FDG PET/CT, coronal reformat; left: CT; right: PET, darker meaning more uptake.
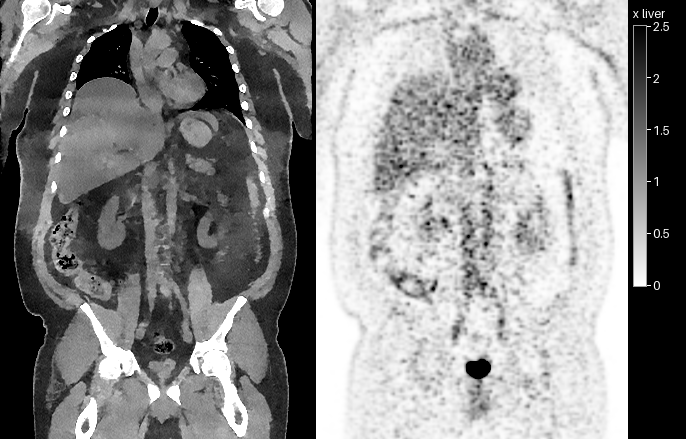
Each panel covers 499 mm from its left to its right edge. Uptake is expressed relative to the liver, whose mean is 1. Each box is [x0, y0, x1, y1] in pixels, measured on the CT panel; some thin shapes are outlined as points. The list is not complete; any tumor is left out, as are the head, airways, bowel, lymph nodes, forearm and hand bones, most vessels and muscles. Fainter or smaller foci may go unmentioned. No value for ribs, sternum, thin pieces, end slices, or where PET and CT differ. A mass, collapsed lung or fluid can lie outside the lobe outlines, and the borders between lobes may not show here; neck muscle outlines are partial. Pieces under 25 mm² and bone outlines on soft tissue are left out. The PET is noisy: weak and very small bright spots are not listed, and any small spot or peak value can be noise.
The plane lies in the middle of the trunk.
Anatomy and uptake:
Urinary bladder: [149, 360, 174, 374]; peak above 2.5 times the liver's mean, the top of the scale
Right kidney: [98, 195, 125, 247]
Liver: [58, 78, 165, 202] and [178, 110, 214, 122]; mean uptake on this slice 1.0 times the whole liver's mean
Left lower lobe: outline 229,94 237,94 244,122 231,110 222,108 221,105 220,107 212,108 192,108 200,100 216,100; mean uptake 0.2 times the liver's
Right middle lobe: [77, 59, 128, 88]; mean uptake 0.3 times the liver's
Left upper lobe: [182, 21, 237, 100]; mean uptake 0.3 times the liver's
Right upper lobe: [83, 24, 130, 63]; mean uptake 0.3 times the liver's
Pancreas: [190, 158, 214, 174]; mean uptake 0.7 times the liver's
Stomach: [180, 116, 211, 145]; mean uptake 1.0 times the liver's; in or next to it: peak above 2.5 times the liver's mean, the top of the scale
Right thyroid lobe: [144, 8, 146, 12]
Myocardium: [174, 70, 203, 107]; mean uptake 1.2 times the liver's
Left atrium: [158, 74, 180, 98]; mean uptake 1.1 times the liver's
Right atrium: [136, 80, 159, 103]; mean uptake 1.1 times the liver's
Left ventricle: [173, 76, 195, 100]; mean uptake 1.1 times the liver's
Aorta: [141, 31, 169, 73] and [166, 181, 176, 235]; mean uptake 1.1 times the liver's
Left iliac artery: outline 169,279 174,281 184,299 185,308 187,309 187,327 185,328 182,328 185,315 183,314 179,299 176,297 169,283
Right iliac artery: [148, 285, 154, 310] and [140, 321, 144, 325]
Left iliac vein: [155, 269, 170, 297] and [183, 328, 191, 342]; mean uptake 1.0 times the liver's
Right iliac vein: [146, 265, 154, 288] and [136, 328, 143, 339]; mean uptake 1.4 times the liver's
Inferior vena cava: [141, 164, 157, 255] and [149, 103, 160, 117]; mean uptake 1.1 times the liver's
Portal and splenic vein: [117, 143, 132, 149] and [185, 158, 192, 163]
Pulmonary artery: [155, 48, 176, 67]; mean uptake 1.1 times the liver's
Left gluteus medius: [235, 309, 263, 358]; mean uptake 0.3 times the liver's
Right gluteus medius: [56, 321, 82, 365]; mean uptake 0.2 times the liver's
Left gluteus minimus: [228, 314, 243, 363]; mean uptake 0.3 times the liver's
Right gluteus minimus: [80, 314, 95, 352]; mean uptake 0.2 times the liver's
Left iliopsoas: [188, 270, 235, 339]; mean uptake 0.3 times the liver's
Right iliopsoas: [94, 275, 139, 347]; mean uptake 0.3 times the liver's
Left ilium and acetabulum: outline 238,296 243,296 245,302 235,311 231,325 223,336 225,348 211,348 205,359 198,360 199,370 196,372 190,367 189,363 194,345 197,341 200,343 201,341 209,340 221,327; mean uptake 0.4 times the liver's
Left pubic bone: [166, 383, 179, 403]; mean uptake 0.7 times the liver's
Right hip bone around the acetabulum: outline 84,303 88,304 92,314 111,343 116,348 129,350 132,353 135,362 139,366 139,373 124,373 121,370 120,363 117,363 109,355 102,352 100,341 93,329 91,319 80,307; mean uptake 0.4 times the liver's
Right pubic bone: [147, 380, 159, 400]; mean uptake 0.9 times the liver's
Left femur: outline 210,350 221,350 228,356 229,378 247,414 246,429 242,437 238,437 224,415 224,386 220,379 214,374 206,374 202,369 203,356; mean uptake 0.3 times the liver's
Right femur: [75, 398, 96, 438] and [99, 356, 120, 378]; mean uptake 0.3 times the liver's
Left humerus: [257, 0, 284, 15]; mean uptake 0.4 times the liver's
Right humerus: outline 23,0 48,0 50,13 38,19 26,31 20,41 20,47 17,49 14,59 10,62 11,51 18,40 21,26 23,25 23,11 21,10; mean uptake 0.4 times the liver's
Left scapula: [235, 0, 263, 19]; mean uptake 0.5 times the liver's
Right scapula: [48, 1, 70, 22]; mean uptake 0.5 times the liver's
Right ribs: [103, 24, 115, 32] and [87, 36, 93, 42] and [76, 54, 81, 60] and [70, 73, 76, 79] and [65, 91, 70, 98] and [63, 108, 68, 114] and [61, 126, 64, 135] and [55, 153, 59, 162] and [51, 181, 55, 190]
Left ribs: [191, 20, 203, 25] and [214, 29, 221, 34] and [227, 46, 232, 53] and [232, 65, 237, 72] and [239, 85, 243, 92] and [241, 101, 246, 109] and [246, 119, 250, 128] and [251, 141, 255, 152] and [260, 171, 262, 182] and [263, 209, 268, 217]
Increased uptake in or close to the right kidney lies at [126, 219, 129, 222]; peak above 2.5 times the liver's mean, the top of the scale.